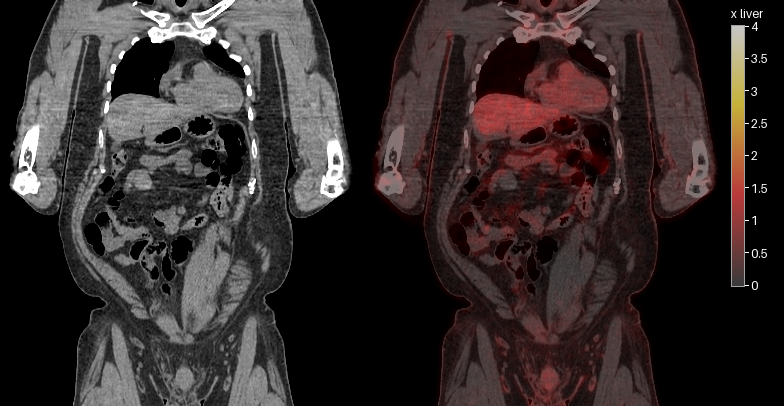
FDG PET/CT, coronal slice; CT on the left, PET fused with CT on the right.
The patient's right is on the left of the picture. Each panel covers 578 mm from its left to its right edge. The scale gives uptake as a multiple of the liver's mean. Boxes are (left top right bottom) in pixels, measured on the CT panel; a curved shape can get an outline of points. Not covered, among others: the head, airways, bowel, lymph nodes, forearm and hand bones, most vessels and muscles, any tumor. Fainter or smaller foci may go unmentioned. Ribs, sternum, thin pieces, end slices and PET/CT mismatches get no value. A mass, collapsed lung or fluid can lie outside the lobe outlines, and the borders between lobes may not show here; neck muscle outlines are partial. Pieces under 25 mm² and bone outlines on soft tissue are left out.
The plane lies in the front part of the trunk.
Structures:
- Gallbladder: (111 142 120 151)
- Liver: (107 95 198 141); mean uptake on this slice 1.0 times the whole liver's mean
- Right middle lobe: (111 67 168 100); mean uptake 0.2 times the liver's
- Left upper lobe: (203 47 243 77); mean uptake 0.2 times the liver's
- Right upper lobe: (117 40 173 68); mean uptake 0.2 times the liver's
- Stomach: (145 116 215 147); mean uptake 0.3 times the liver's
- Left thyroid lobe: (180 0 191 11)
- Right thyroid lobe: (171 0 179 11)
- Myocardium: (207 76 243 112); mean uptake 0.7 times the liver's
- Right atrium: (160 69 175 88); mean uptake 0.6 times the liver's
- Left ventricle: (218 84 238 107); mean uptake 0.7 times the liver's
- Right ventricle: (173 63 217 112); mean uptake 0.8 times the liver's
- Left clavicle: (192 0 233 27); mean uptake 0.4 times the liver's
- Right clavicle: (147 12 169 27); mean uptake 0.4 times the liver's
- Left humerus: (326 139 342 181); mean uptake 0.2 times the liver's
- Right humerus: (20 123 38 182); mean uptake 0.2 times the liver's
- Sternum: (163 22 201 40)
- Right ribs: (148 26 154 36) and (132 37 138 44) and (118 51 124 58) and (110 64 114 72) and (107 81 109 91) and (104 101 108 112) and (99 129 103 146)
- Left ribs: (210 28 215 37) and (220 40 229 47) and (230 54 240 59) and (244 66 250 74) and (247 84 251 94) and (249 107 252 119) and (252 139 256 156)